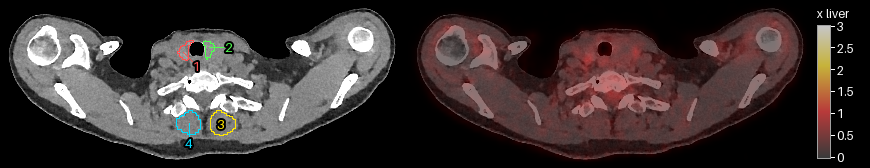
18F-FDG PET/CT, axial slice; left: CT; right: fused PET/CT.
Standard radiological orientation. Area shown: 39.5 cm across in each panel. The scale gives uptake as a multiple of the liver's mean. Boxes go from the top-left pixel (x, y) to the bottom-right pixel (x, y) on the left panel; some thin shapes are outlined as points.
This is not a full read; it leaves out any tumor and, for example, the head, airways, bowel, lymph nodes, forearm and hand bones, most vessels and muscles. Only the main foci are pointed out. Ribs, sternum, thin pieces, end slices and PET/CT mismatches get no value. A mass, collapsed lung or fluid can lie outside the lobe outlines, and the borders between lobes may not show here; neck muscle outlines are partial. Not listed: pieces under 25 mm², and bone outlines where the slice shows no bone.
Lower neck and top of the chest.
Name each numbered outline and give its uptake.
1: right thyroid lobe
2: left thyroid lobe
3: left deep back muscles
4: right deep back muscles
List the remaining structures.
Left clavicle: (289, 40) to (310, 54)
Right clavicle: (102, 40) to (121, 53)
Left humerus: (346, 18) to (376, 54)
Right humerus: (26, 25) to (61, 67)
Left scapula: outline (352, 74) (356, 75) (356, 80) (343, 95) (339, 105) (331, 110) (329, 106) (340, 88) (341, 81) (347, 75) and (283, 103) to (288, 119)
Right scapula: (57, 32) to (90, 70) and outline (57, 83) (67, 84) (79, 107) (87, 115) (87, 119) (73, 113) (73, 108) (68, 101) (57, 93) and (122, 106) to (130, 123)
Vertebrae (parts of two levels): (188, 71) to (219, 93) and (211, 97) to (236, 113) and (172, 98) to (196, 116)
Right ribs: (158, 77) to (185, 94) and (163, 106) to (173, 112)
Left ribs: (218, 74) to (252, 88) and (230, 96) to (262, 109)